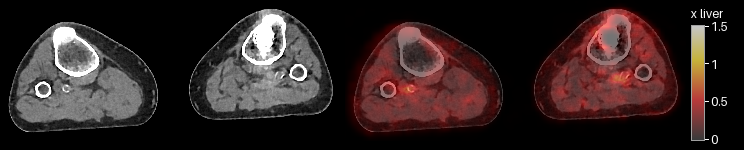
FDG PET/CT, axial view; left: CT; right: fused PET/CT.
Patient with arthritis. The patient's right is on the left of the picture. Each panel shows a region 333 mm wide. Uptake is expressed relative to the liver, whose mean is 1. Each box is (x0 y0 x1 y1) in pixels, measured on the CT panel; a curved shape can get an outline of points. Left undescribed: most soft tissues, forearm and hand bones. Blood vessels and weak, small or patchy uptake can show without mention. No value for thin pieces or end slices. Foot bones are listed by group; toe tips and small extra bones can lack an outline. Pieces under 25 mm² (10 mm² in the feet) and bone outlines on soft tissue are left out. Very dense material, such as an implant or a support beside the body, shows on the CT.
Lower legs.
On this slice:
Left fibula: (290 64 307 80)
Right fibula: (35 81 50 97)
Left tibia: (242 13 285 66); about 0.2 x liver
Right tibia: (51 26 98 77); about 0.1 x liver